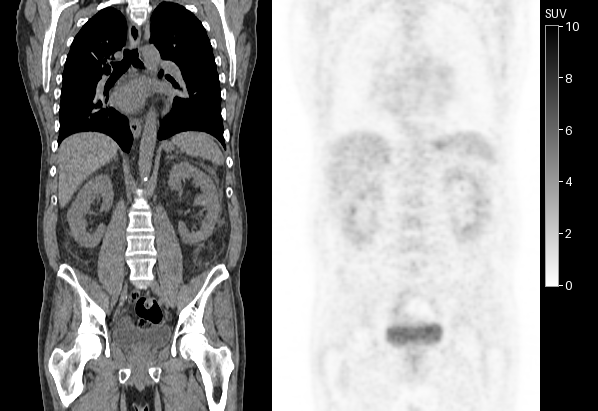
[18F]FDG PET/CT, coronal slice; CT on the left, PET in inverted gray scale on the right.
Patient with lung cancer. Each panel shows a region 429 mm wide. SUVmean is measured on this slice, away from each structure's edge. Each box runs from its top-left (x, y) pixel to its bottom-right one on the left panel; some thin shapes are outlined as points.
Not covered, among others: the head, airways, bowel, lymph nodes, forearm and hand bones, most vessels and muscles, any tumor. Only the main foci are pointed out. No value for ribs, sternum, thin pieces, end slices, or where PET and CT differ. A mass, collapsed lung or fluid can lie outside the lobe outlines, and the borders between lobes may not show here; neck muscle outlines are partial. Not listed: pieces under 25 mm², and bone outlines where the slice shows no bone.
The plane lies in the middle of the trunk.
[{"structure": "left adrenal gland", "location": "(167, 156) to (173, 159)"}, {"structure": "right adrenal gland", "location": "(110, 156) to (117, 160)"}, {"structure": "urinary bladder", "location": "(114, 327) to (169, 348)", "uptake": "peak SUV 6.1 in this picture"}, {"structure": "left kidney", "location": "(168, 161) to (218, 243)", "uptake": "SUVmean 1.9"}, {"structure": "right kidney", "location": "(67, 175) to (113, 247)", "uptake": "SUVmean 1.9"}, {"structure": "liver", "location": "(57, 131) to (117, 205)", "uptake": "SUVmean 1.9"}, {"structure": "left lower lobe", "location": "(157, 66) to (225, 147)", "uptake": "SUVmean 0.4"}, {"structure": "right lower lobe", "location": "(57, 79) to (131, 151)", "uptake": "SUVmean 0.5"}, {"structure": "left upper lobe", "location": "(150, 2) to (214, 68)", "uptake": "SUVmean 0.4"}, {"structure": "right upper lobe", "location": "(62, 8) to (125, 87)", "uptake": "SUVmean 0.5"}, {"structure": "spleen", "location": "(171, 131) to (223, 164)", "uptake": "SUVmean 2.0"}, {"structure": "stomach", "location": "(164, 143) to (172, 149)"}, {"structure": "left atrium", "location": "(113, 81) to (145, 110)", "uptake": "SUVmean 1.5"}, {"structure": "aorta", "location": "(139, 107) to (156, 179) and (142, 45) to (159, 72)", "uptake": "SUVmean 1.4"}, {"structure": "left iliac vein", "location": "outline (153, 280) (158, 283) (164, 293) (164, 296) (167, 298) (169, 302) (167, 307) (161, 298) (153, 292) (153, 289) (150, 286) (150, 283)", "uptake": "SUVmean 0.9"}, {"structure": "right iliac vein", "location": "(122, 282) to (126, 292)"}, {"structure": "pulmonary artery", "location": "(162, 62) to (180, 76)", "uptake": "SUVmean 1.6"}, {"structure": "left gluteus medius", "location": "(214, 280) to (232, 341)", "uptake": "SUVmean 0.7"}, {"structure": "right gluteus medius", "location": "(48, 280) to (70, 350)", "uptake": "SUVmean 0.6"}, {"structure": "left gluteus minimus", "location": "(202, 297) to (219, 344)", "uptake": "SUVmean 0.9"}, {"structure": "right gluteus minimus", "location": "outline (71, 293) (77, 293) (80, 300) (81, 318) (77, 331) (74, 332) (69, 341) (59, 348) (59, 343) (64, 339) (73, 316)", "uptake": "SUVmean 0.8"}, {"structure": "left iliopsoas", "location": "(154, 208) to (206, 309)", "uptake": "SUVmean 0.8"}, {"structure": "right iliopsoas", "location": "(76, 203) to (125, 309)", "uptake": "SUVmean 0.8"}, {"structure": "left ilium and acetabulum", "location": "outline (222, 263) (227, 270) (227, 277) (214, 285) (203, 302) (200, 321) (203, 328) (202, 337) (188, 335) (182, 341) (179, 339) (175, 343) (175, 354) (172, 356) (171, 345) (178, 324) (179, 313) (198, 294) (212, 268)", "uptake": "SUVmean 1.0"}, {"structure": "left inferior pubic (ischiopubic) ramus", "location": "(149, 366) to (160, 382)", "uptake": "SUVmean 1.1"}, {"structure": "right ilium and acetabulum", "location": "outline (63, 263) (72, 268) (77, 281) (86, 291) (86, 294) (94, 300) (103, 312) (108, 356) (104, 352) (106, 349) (102, 342) (97, 341) (91, 335) (79, 335) (78, 328) (82, 322) (81, 298) (70, 282) (57, 275) (57, 270)", "uptake": "SUVmean 0.9"}, {"structure": "right inferior pubic (ischiopubic) ramus", "location": "(118, 368) to (129, 382)", "uptake": "SUVmean 0.8"}, {"structure": "sacrum", "location": "(139, 285) to (142, 288)"}, {"structure": "left femur", "location": "(179, 332) to (233, 410)", "uptake": "SUVmean 0.6"}, {"structure": "right femur", "location": "(48, 332) to (100, 406)", "uptake": "SUVmean 0.6"}, {"structure": "left scapula", "location": "outline (210, 0) (223, 0) (225, 22) (233, 38) (235, 56) (233, 83) (230, 83) (229, 80) (230, 58) (226, 48) (221, 17) (215, 4)", "uptake": "SUVmean 1.1"}, {"structure": "right scapula", "location": "outline (49, 0) (77, 1) (63, 8) (58, 15) (49, 60) (48, 87) (47, 91) (45, 91) (42, 76) (42, 54) (45, 34) (51, 23)", "uptake": "SUVmean 1.0"}, {"structure": "vertebrae (parts of six levels)", "location": "(128, 0) to (148, 8) and (130, 8) to (146, 20) and (132, 199) to (148, 207) and (127, 212) to (152, 230) and (125, 236) to (155, 254) and (126, 259) to (154, 279)", "uptake": "SUVmean 1.6"}, {"structure": "right ribs", "location": "(97, 0) to (123, 8) and (78, 19) to (86, 25) and (67, 38) to (72, 46) and (60, 54) to (65, 65) and (57, 75) to (61, 83) and (55, 90) to (59, 98) and (54, 105) to (58, 113) and (55, 122) to (58, 130) and (52, 141) to (56, 151) and (50, 165) to (55, 175) and (51, 195) to (56, 204)"}, {"structure": "left ribs", "location": "(186, 6) to (196, 12) and (202, 23) to (209, 31) and (211, 39) to (215, 48) and (215, 56) to (220, 65) and (218, 73) to (224, 82) and (220, 90) to (225, 98) and (221, 109) to (225, 119) and (223, 129) to (227, 140) and (226, 156) to (232, 166) and (226, 188) to (232, 196)"}]